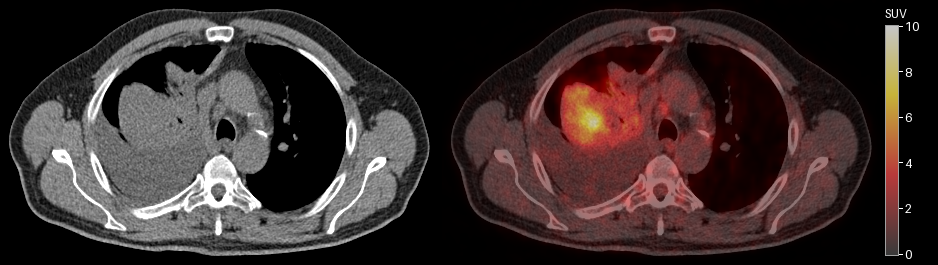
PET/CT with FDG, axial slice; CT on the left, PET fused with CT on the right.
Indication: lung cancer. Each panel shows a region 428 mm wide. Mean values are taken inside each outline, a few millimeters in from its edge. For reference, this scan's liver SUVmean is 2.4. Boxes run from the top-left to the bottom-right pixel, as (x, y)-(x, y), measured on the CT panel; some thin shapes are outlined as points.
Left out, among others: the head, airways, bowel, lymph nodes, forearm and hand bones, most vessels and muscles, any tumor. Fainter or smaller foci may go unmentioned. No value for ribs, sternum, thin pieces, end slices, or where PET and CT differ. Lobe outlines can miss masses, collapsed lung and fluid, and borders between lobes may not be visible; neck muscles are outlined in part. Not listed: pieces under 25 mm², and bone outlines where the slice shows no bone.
Chest.
The upper lobe of the left lung is at (246, 43)-(345, 195), mean SUV 0.5, well below the liver. Aorta (220, 71)-(259, 122) and (232, 130)-(269, 173): mean SUV 1.5, below the liver. Left paraspinal muscles (223, 208)-(257, 232): mean SUV 1.1. Right paraspinal muscles, (180, 207)-(212, 229), mean SUV 1.1. Left scapula at outline (377, 157) (383, 157) (384, 164) (367, 176) (361, 194) (337, 217) (332, 232) (328, 232) (335, 215) (359, 193) (367, 167). Right scapula at outline (58, 149) (65, 150) (69, 155) (77, 185) (120, 223) (123, 229) (106, 226) (107, 216) (104, 211) (75, 186) (71, 168) (54, 158) (52, 152). Sternum at (206, 26)-(233, 41). The vertebrae (parts of two levels) are at (204, 156)-(235, 175) and outline (206, 176) (229, 180) (232, 192) (245, 199) (251, 210) (244, 212) (229, 202) (223, 206) (203, 202) (191, 210) (184, 209) (190, 197) (203, 192) and (215, 213)-(220, 233), mean SUV 1.9. Right ribs: outline (113, 73) (114, 75) (98, 103) (94, 118) (89, 119) (90, 102) (104, 80) (108, 79) and (92, 154)-(111, 193) and outline (198, 176) (201, 179) (200, 188) (179, 209) (146, 218) (136, 215) (136, 210) (154, 207) (178, 195). Left ribs: (300, 51)-(340, 95) and (346, 120)-(356, 153) and outline (341, 174) (343, 174) (342, 184) (325, 206) (311, 215) (303, 216) (315, 207) (321, 196) and (235, 180)-(260, 207).
Increased uptake in the chest, right of the midline covers (121, 77)-(198, 145) (SUV up to 9.2 here). There is a focus of increased uptake in the chest, near the midline, next to the aorta (SUV up to 3.7 here), at (220, 105)-(224, 113).